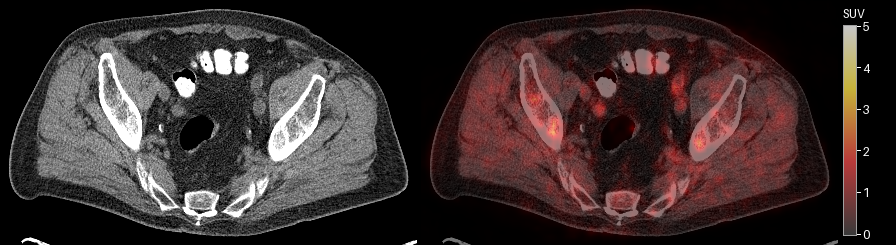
18F-FDG PET/CT, transverse slice; left: CT; right: fused PET/CT.
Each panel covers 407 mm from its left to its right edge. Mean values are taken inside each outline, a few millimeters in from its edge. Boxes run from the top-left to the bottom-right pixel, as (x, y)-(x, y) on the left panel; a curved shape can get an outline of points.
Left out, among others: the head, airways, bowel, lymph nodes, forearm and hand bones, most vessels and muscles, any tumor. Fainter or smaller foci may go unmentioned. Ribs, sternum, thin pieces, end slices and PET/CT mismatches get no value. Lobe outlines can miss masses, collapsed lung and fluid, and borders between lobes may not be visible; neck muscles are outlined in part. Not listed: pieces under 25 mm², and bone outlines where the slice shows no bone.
Pelvic level.
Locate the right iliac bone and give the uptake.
At (98, 53)-(142, 149) and (138, 162)-(145, 180); mean SUV 1.1.
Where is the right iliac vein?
At (158, 84)-(169, 101).
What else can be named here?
Left iliac artery: (252, 74)-(263, 92)
Right iliac artery: (172, 104)-(183, 115)
Right gluteus maximus: outline (44, 140) (105, 160) (148, 194) (154, 209) (139, 209) (105, 190) (44, 172) (38, 158) (39, 145); mean SUV 0.6
Sacrum: (183, 191)-(219, 223) and (224, 184)-(254, 216) and (149, 177)-(179, 209); mean SUV 0.8
Left gluteus medius: (287, 91)-(372, 175); mean SUV 0.8
Left iliopsoas muscle: (267, 60)-(325, 115); mean SUV 0.6
Right iliopsoas muscle: outline (101, 44) (117, 48) (139, 70) (154, 77) (157, 90) (145, 106) (135, 104) (119, 79) (115, 60) (99, 49); mean SUV 0.6
Left gluteus minimus: outline (338, 84) (348, 88) (339, 124) (319, 146) (300, 153) (301, 145) (326, 116) (327, 91); mean SUV 0.6
Left external iliac vein: (253, 94)-(265, 115)
Right gluteus medius: (41, 64)-(97, 147) and (107, 150)-(120, 159); mean SUV 0.8
Left gluteus maximus: outline (343, 168) (357, 168) (362, 171) (365, 181) (354, 189) (292, 204) (257, 220) (250, 220) (247, 216) (250, 208) (289, 182) (314, 179); mean SUV 0.6
Left iliac bone: (269, 74)-(325, 159) and (258, 179)-(266, 192); mean SUV 1.0
Right gluteus minimus: outline (83, 57) (88, 57) (94, 65) (95, 99) (117, 139) (101, 132) (81, 104) (79, 60); mean SUV 0.7